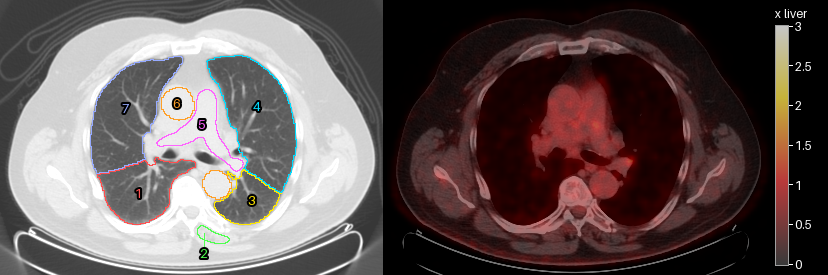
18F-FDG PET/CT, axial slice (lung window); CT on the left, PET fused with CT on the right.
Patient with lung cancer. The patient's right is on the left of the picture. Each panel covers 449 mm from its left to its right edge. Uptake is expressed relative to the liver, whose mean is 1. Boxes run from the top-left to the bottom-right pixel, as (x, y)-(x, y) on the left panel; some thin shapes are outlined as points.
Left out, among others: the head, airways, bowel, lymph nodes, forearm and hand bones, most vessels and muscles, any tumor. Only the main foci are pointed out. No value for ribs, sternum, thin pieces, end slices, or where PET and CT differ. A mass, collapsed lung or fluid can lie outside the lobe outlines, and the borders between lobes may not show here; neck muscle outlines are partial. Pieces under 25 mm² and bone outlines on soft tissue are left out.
Thoracic level.
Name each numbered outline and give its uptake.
1: lower lobe of the right lung, about 0.3 x liver
2: left paraspinal muscles, about 0.3 x liver
3: lower lobe of the left lung, about 0.3 x liver
4: upper lobe of the left lung, about 0.2 x liver
5: pulmonary artery, about 0.8 x liver
6: aorta, about 0.8 x liver
7: upper lobe of the right lung, about 0.2 x liver
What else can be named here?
Right paraspinal muscles: (160, 223)-(187, 242); about 0.4 x liver
Left scapula: outline (336, 159) (338, 163) (334, 172) (323, 177) (314, 193) (306, 200) (301, 201) (312, 191) (321, 173)
Right scapula: outline (48, 166) (53, 167) (60, 173) (71, 188) (73, 195) (86, 206) (82, 206) (71, 197) (68, 187) (61, 180) (51, 177) (48, 174)
Sternum: (172, 38)-(201, 54)
Vertebrae (parts of two levels): (174, 177)-(204, 205) and outline (201, 207) (209, 217) (222, 226) (222, 231) (213, 229) (201, 220) (196, 220) and (160, 211)-(185, 230) and (184, 220)-(196, 234)
Right ribs: (90, 80)-(106, 105) and (83, 128)-(88, 151) and (89, 173)-(101, 197) and outline (172, 201) (177, 206) (176, 210) (155, 233) (123, 231) (107, 218) (110, 216) (131, 226) (144, 225) (164, 215) (171, 208)
Left ribs: (268, 64)-(289, 92) and (296, 119)-(302, 141) and (291, 160)-(301, 182) and outline (288, 197) (290, 197) (289, 201) (278, 217) (261, 229) (255, 229) (260, 228) and outline (207, 200) (214, 211) (227, 222) (230, 227) (229, 230) (225, 230) (225, 226) (207, 212) (204, 206)